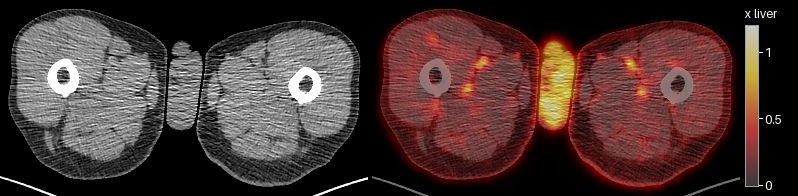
[18F]FDG PET/CT, transverse slice; CT on the left, PET fused with CT on the right.
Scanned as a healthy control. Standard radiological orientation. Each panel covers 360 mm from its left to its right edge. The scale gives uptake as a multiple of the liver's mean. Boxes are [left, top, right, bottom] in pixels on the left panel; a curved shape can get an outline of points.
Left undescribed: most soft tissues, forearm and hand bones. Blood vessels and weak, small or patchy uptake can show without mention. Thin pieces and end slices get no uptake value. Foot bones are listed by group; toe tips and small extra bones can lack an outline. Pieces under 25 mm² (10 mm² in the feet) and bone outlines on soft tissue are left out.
Thigh level.
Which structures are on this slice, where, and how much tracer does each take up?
[{"structure": "left femur", "location": "[288, 66, 321, 103]", "uptake": "about 0.1 x liver"}, {"structure": "right femur", "location": "[47, 58, 79, 95]", "uptake": "about 0.1 x liver"}]